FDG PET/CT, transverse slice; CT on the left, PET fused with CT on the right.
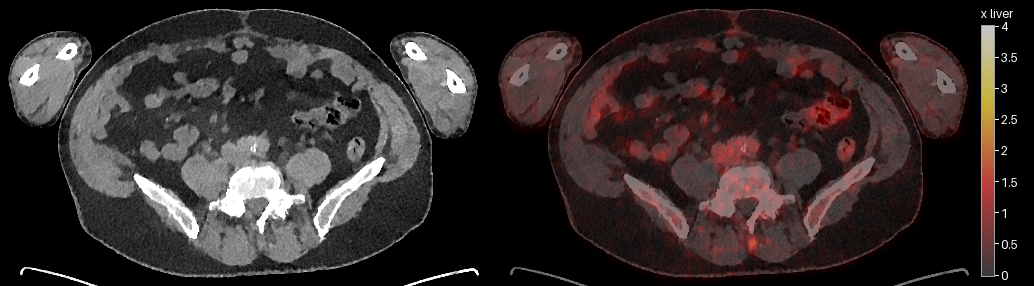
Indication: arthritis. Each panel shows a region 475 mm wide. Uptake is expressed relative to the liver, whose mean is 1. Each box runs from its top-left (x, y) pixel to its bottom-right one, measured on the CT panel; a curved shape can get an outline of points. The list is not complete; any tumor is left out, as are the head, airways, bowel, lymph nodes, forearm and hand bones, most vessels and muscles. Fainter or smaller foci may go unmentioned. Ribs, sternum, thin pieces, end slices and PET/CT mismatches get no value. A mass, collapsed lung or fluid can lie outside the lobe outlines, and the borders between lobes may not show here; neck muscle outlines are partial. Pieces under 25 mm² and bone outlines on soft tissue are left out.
Level of the iliac crests.
On this slice:
Left common iliac artery: (253, 140) to (268, 154)
Right common iliac artery: (238, 137) to (254, 150)
Left deep back muscles: (267, 220) to (314, 259); mean uptake 0.2 times the liver's
Right deep back muscles: (201, 220) to (255, 262); mean uptake 0.3 times the liver's
Left gluteus medius: (335, 186) to (371, 224); mean uptake 0.2 times the liver's
Right gluteus medius: (144, 200) to (178, 230); mean uptake 0.2 times the liver's
Left psoas: (286, 151) to (328, 188); mean uptake 0.2 times the liver's
Right psoas: (183, 157) to (228, 196); mean uptake 0.2 times the liver's
Left ilium: outline (379, 156) (384, 156) (384, 167) (344, 197) (320, 241) (313, 222) (320, 203) (352, 180) (366, 163); mean uptake 0.5 times the liver's
Right ilium: outline (131, 171) (146, 177) (192, 214) (200, 229) (195, 241) (188, 238) (181, 223) (163, 204) (142, 192); mean uptake 0.5 times the liver's
Vertebra: (208, 165) to (304, 235); mean uptake 0.5 times the liver's